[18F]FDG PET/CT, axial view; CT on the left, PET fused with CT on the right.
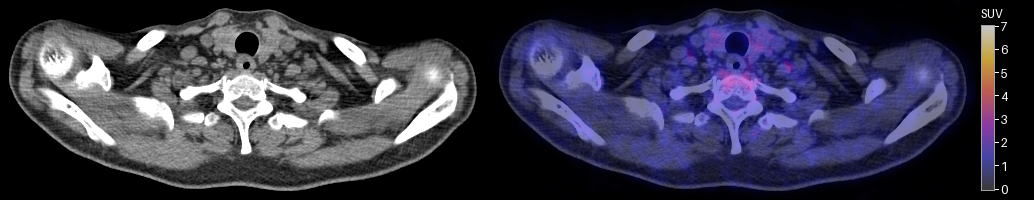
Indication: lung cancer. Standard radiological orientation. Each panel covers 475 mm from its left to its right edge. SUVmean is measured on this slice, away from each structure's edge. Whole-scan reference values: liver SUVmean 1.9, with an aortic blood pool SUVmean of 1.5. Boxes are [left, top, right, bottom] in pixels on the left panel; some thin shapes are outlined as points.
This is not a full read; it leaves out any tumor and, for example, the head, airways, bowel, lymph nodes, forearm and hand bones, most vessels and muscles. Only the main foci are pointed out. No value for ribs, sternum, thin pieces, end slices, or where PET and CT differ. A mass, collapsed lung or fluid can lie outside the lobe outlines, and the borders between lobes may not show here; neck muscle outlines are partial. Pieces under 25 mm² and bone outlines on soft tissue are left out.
Lower neck and top of the chest.
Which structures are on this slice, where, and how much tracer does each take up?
[{"structure": "left lobe of the thyroid", "location": "[258, 36, 278, 61]", "uptake": "mean SUV 2.0, similar to the liver"}, {"structure": "right lobe of the thyroid", "location": "[216, 29, 239, 56]", "uptake": "mean SUV 1.9, similar to the liver"}, {"structure": "left paraspinal muscles", "location": "[251, 121, 281, 150]", "uptake": "mean SUV 1.1"}, {"structure": "right paraspinal muscles", "location": "[205, 118, 236, 147]", "uptake": "mean SUV 0.8"}, {"structure": "left clavicle", "location": "[333, 37, 365, 67]", "uptake": "mean SUV 0.5"}, {"structure": "right clavicle", "location": "[137, 30, 165, 51]", "uptake": "mean SUV 0.6"}, {"structure": "left humerus", "location": "[423, 67, 441, 89]"}, {"structure": "right humerus", "location": "[38, 41, 75, 81]", "uptake": "mean SUV 0.7"}, {"structure": "left scapula", "location": "outline 441,68 447,68 452,75 455,91 452,112 395,143 395,139 435,99 435,89 442,79 and [375, 76, 411, 103]", "uptake": "mean SUV 0.8"}, {"structure": "right scapula", "location": "outline 46,80 53,90 74,103 115,144 92,138 81,122 53,106 40,89 and [71, 55, 110, 93]", "uptake": "mean SUV 1.2"}, {"structure": "vertebrae (parts of two levels)", "location": "outline 240,76 261,82 264,100 271,105 270,112 260,113 248,124 250,152 247,154 242,152 239,125 217,107 225,97 223,90 228,81 and [205, 113, 218, 124] and [268, 114, 281, 127]", "uptake": "mean SUV 1.6"}, {"structure": "right ribs", "location": "outline 221,80 223,80 221,88 200,92 190,98 183,98 180,95 186,88 207,87 and [185, 113, 205, 121]"}, {"structure": "left ribs", "location": "[265, 80, 304, 101] and [277, 113, 305, 126]"}]